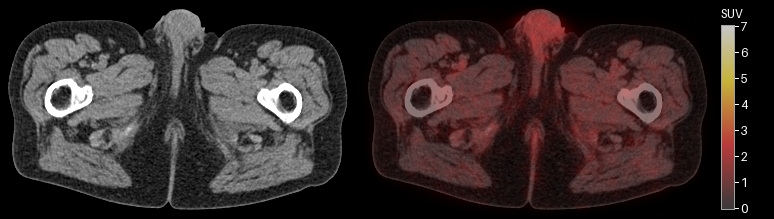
PET/CT with FDG, axial slice; CT on the left, PET fused with CT on the right.
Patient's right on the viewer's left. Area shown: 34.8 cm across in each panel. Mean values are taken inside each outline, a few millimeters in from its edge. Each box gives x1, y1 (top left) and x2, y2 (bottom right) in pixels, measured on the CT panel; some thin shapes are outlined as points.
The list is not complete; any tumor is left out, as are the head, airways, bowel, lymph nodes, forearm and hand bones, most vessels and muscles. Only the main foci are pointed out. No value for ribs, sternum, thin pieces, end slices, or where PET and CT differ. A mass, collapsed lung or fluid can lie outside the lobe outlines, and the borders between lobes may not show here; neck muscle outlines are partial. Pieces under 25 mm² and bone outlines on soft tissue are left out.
Level of the upper thighs, below the pelvic bones.
Left gluteus maximus x1=216 y1=135 x2=309 y2=190: SUVmean 0.7. Right gluteus maximus, x1=41 y1=132 x2=126 y2=185, SUVmean 0.7. Left femur x1=257 y1=83 x2=301 y2=122: SUVmean 0.6. Right femur, x1=45 y1=78 x2=91 y2=116, SUVmean 0.6.